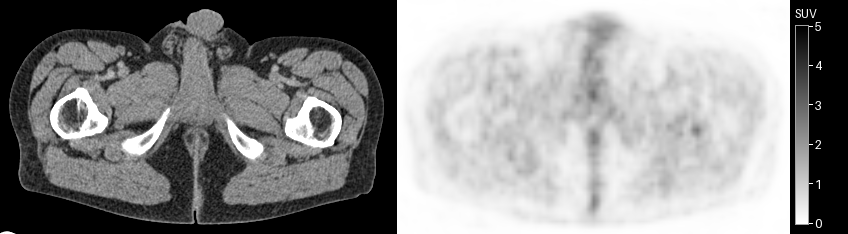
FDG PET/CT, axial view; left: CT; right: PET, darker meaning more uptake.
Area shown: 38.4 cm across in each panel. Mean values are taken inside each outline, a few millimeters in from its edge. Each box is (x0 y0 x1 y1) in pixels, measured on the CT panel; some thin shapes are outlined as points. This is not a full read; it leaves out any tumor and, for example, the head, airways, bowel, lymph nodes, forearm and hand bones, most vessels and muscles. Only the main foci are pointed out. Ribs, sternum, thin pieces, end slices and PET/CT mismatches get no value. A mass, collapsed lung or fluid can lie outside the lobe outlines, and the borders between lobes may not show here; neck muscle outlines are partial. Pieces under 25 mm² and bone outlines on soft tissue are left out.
The slice passes through the pelvis.
Left gluteus maximus, (226 155 346 203), mean SUV 0.8. Right gluteus maximus, (43 149 166 202), mean SUV 0.8. The left iliopsoas muscle is at (295 94 303 102). Right iliopsoas muscle: (89 84 102 100). Left ischiopubic ramus and ischium (226 117 262 159): mean SUV 0.8. Right ischiopubic ramus and ischium, outline 167,109 159,136 143,153 133,154 124,149 123,144 127,140 145,134, mean SUV 0.8. The left femur is at (285 97 341 147), mean SUV 0.8. Right femur (50 88 107 138): mean SUV 0.7.